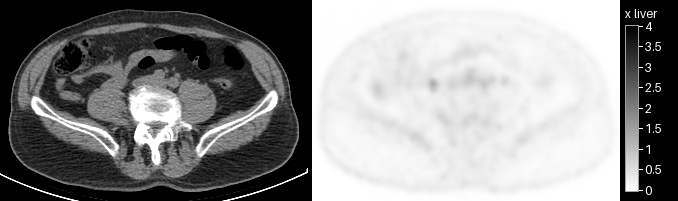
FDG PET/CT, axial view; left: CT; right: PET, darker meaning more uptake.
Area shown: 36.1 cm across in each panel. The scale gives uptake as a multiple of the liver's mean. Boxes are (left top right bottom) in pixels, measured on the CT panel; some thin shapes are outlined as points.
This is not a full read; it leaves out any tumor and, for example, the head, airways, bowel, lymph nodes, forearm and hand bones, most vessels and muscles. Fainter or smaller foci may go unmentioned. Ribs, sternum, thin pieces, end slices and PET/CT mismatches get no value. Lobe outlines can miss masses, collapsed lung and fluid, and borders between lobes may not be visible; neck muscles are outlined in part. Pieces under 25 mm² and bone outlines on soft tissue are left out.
Level of the iliac crests.
[{"structure": "left common iliac artery", "location": "(167 78 178 87)"}, {"structure": "right common iliac artery", "location": "(153 70 164 79)"}, {"structure": "left common iliac vein", "location": "(153 80 166 86)"}, {"structure": "right common iliac vein", "location": "(135 77 152 85)"}, {"structure": "left deep back muscles", "location": "(163 143 195 175)", "uptake": "mean uptake 0.3 times the liver's"}, {"structure": "right deep back muscles", "location": "(118 140 150 177)", "uptake": "mean uptake 0.3 times the liver's"}, {"structure": "left gluteus medius", "location": "(210 114 269 153)", "uptake": "mean uptake 0.2 times the liver's"}, {"structure": "right gluteus medius", "location": "outline 42,119 90,136 100,144 102,151 95,152 57,137 41,124", "uptake": "mean uptake 0.2 times the liver's"}, {"structure": "left psoas", "location": "(178 81 213 121)", "uptake": "mean uptake 0.2 times the liver's"}, {"structure": "right psoas", "location": "(87 84 125 122)", "uptake": "mean uptake 0.3 times the liver's"}, {"structure": "right iliacus", "location": "(61 112 94 124)"}, {"structure": "left ilium", "location": "outline 272,91 277,99 270,110 221,135 202,155 198,155 196,148 207,132 250,114", "uptake": "mean uptake 0.4 times the liver's"}, {"structure": "right ilium", "location": "outline 33,97 40,99 50,110 66,120 105,132 118,146 116,153 112,155 91,135 38,114 32,107", "uptake": "mean uptake 0.4 times the liver's"}, {"structure": "vertebrae (parts of two levels)", "location": "(130 92 150 119) and outline 174,99 179,105 180,119 191,128 181,129 177,132 176,139 172,140 171,134 165,129 168,124 166,121 144,120 142,123 147,128 136,141 134,135 143,111 166,113 172,108 171,101 and outline 145,130 152,139 155,139 162,130 168,134 168,140 157,144 159,155 157,163 152,160 151,147 146,142 141,143 139,140"}]